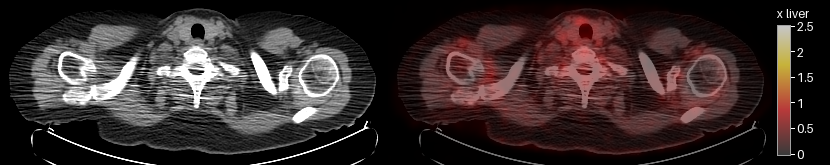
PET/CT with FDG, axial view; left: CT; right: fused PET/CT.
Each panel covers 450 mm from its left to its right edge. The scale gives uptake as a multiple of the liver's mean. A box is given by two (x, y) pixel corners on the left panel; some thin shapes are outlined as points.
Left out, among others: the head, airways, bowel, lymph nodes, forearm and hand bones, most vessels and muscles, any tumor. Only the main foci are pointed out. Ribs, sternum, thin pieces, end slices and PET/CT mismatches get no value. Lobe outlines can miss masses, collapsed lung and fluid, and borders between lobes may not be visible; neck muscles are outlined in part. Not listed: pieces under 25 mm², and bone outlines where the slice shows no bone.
Level of the thoracic inlet.
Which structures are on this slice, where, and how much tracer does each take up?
Left thyroid lobe: (199, 21)-(216, 38). Right thyroid lobe: (179, 21)-(195, 40). Left deep back muscles (202, 84)-(221, 108): mean uptake 0.3 times the liver's. Right deep back muscles, (169, 80)-(190, 104), mean uptake 0.3 times the liver's. Left clavicle at outline (254, 55) (263, 63) (280, 94) (271, 93) (263, 85) (253, 60). Right clavicle outline (129, 63) (132, 63) (132, 67) (117, 92) (100, 99) (92, 96) (94, 85) (117, 79): mean uptake 0.4 times the liver's. Left humerus (298, 55)-(337, 97): mean uptake 0.2 times the liver's. Right humerus, (58, 52)-(94, 86), mean uptake 0.3 times the liver's. Left scapula at (294, 106)-(316, 121) and (278, 70)-(290, 93) and (293, 87)-(303, 95). Right scapula: (64, 83)-(93, 103). The vertebrae (parts of two levels) are at (184, 47)-(206, 61) and outline (203, 62) (220, 68) (222, 75) (214, 75) (204, 83) (195, 107) (194, 92) (189, 82) (181, 75) (171, 77) (167, 73) (185, 65) (188, 72) (197, 77) (204, 72) (201, 64), mean uptake 0.5 times the liver's. The right rib is at (157, 66)-(169, 75). Left rib at (221, 64)-(238, 75).